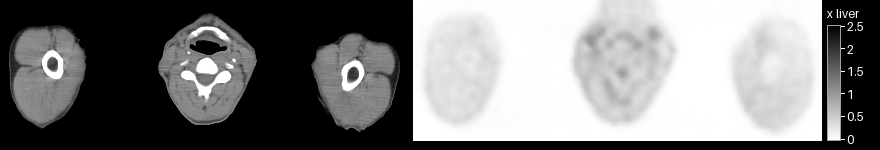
[18F]FDG PET/CT, axial view; CT on the left, PET in inverted gray scale on the right.
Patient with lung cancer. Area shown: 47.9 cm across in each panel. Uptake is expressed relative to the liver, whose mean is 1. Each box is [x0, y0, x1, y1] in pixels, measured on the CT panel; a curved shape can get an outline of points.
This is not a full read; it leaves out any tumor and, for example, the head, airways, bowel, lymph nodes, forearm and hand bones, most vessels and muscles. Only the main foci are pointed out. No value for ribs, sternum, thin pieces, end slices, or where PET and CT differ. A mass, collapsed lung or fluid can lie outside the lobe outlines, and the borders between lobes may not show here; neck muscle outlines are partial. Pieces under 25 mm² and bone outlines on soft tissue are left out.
Middle of the neck.
Anatomy and uptake:
Left humerus: [342, 61, 363, 90]; mean uptake 0.2 times the liver's
Right humerus: [42, 51, 62, 79]; mean uptake 0.3 times the liver's
Cervical vertebrae (parts of two levels): [198, 58, 215, 73] and [226, 64, 232, 67] and [182, 71, 194, 77] and [219, 71, 229, 75] and outline 218,76 229,77 225,81 213,84 206,99 203,95 199,95 195,81 185,78 193,77 198,84 207,87